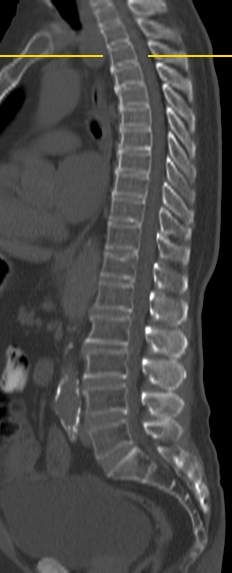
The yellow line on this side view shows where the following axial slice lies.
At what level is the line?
The line crosses the T3 vertebral body.
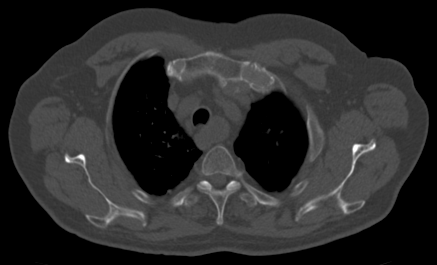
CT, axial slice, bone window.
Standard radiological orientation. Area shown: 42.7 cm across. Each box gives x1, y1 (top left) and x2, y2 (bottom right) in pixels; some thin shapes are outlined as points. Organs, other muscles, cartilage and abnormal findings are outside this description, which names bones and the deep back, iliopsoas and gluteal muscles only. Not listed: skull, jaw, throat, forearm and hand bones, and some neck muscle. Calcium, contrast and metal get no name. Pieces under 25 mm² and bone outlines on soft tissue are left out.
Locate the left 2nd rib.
At x1=308 y1=110 x2=322 y2=160.
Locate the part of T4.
At x1=240 y1=193 x2=256 y2=204 and x1=184 y1=195 x2=196 y2=204 and x1=226 y1=181 x2=239 y2=186 and x1=200 y1=181 x2=211 y2=186.
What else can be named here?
Left 3rd rib: x1=291 y1=181 x2=307 y2=195
Right 2nd rib: outline 144,49 147,49 148,52 149,50 156,52 140,57 123,73 111,105 110,120 107,123 107,110 111,103 115,85 131,60
Right 4th rib: x1=172 y1=188 x2=191 y2=205
Left 4th rib: outline 239,172 246,184 260,193 276,199 277,203 266,204 256,201 237,176
Right deep back muscles: x1=181 y1=198 x2=214 y2=223
T3 vertebra: x1=201 y1=145 x2=236 y2=175 and outline 198,184 215,190 239,185 223,204 222,223 217,223 217,205 208,194 198,189
Left deep back muscles: x1=226 y1=198 x2=259 y2=223
Right scapula: outline 66,154 72,157 83,154 92,183 115,204 142,211 144,223 123,215 105,226 89,220 87,215 103,216 108,210 107,202 90,184 80,165 65,161
Right 3rd rib: x1=132 y1=190 x2=151 y2=203
Sternum: x1=184 y1=51 x2=245 y2=85
Left 1st rib: x1=258 y1=68 x2=283 y2=92
Left scapula: outline 371,140 375,147 356,160 340,194 346,201 363,201 363,204 344,214 331,196 321,199 315,209 296,221 300,207 317,195 327,194 345,178 351,166 352,146